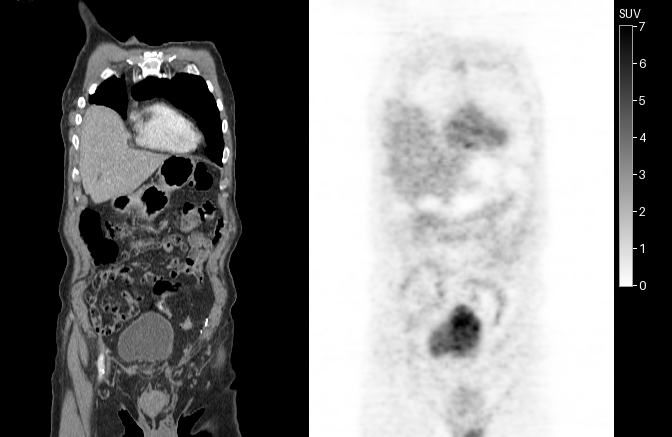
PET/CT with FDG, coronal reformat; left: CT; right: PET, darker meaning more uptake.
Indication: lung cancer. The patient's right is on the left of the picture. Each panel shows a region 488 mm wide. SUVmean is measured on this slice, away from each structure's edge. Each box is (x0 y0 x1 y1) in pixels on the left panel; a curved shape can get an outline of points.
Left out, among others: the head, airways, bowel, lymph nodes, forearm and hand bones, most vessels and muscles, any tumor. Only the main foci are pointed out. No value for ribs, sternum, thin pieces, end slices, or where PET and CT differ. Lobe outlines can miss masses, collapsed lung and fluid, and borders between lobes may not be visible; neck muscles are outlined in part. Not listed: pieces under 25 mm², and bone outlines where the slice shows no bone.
The plane lies in the front part of the trunk.
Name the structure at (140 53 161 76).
Sternum.
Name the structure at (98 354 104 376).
Right external iliac or femoral artery.
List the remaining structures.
Right iliopsoas: (76 341 86 363)
Liver: (79 105 168 202); SUVmean 2.1
Right ribs: (101 69 112 78) and (89 84 95 93) and (78 98 83 108) and (75 114 80 123) and (72 135 77 149) and (72 169 76 177)
Left ribs: (188 66 198 74) and (206 81 212 91) and (216 99 222 110) and (222 120 226 132) and (222 148 228 162)
Urinary bladder: (118 317 172 361); peak above SUV 7, the top of the scale
Myocardium: (186 129 202 147)
Right ventricle: (136 103 193 153); SUVmean 2.8, above the liver
Left upper lobe: outline 178,73 187,73 188,75 200,77 214,99 223,143 220,159 221,166 206,155 205,148 208,145 206,137 199,128 199,122 192,115 178,108 165,97 155,95 149,98 134,98 131,95 131,90 134,86 149,77 170,81; SUVmean 0.5, well below the liver
Right upper lobe: (89 77 126 102); SUVmean 0.4, well below the liver
Right middle lobe: (95 101 126 117)
Stomach: (111 156 196 217); SUVmean 0.5, well below the liver
Increased uptake in or close to the urinary bladder lies at (122 306 170 353); peak above SUV 7, the top of the scale.